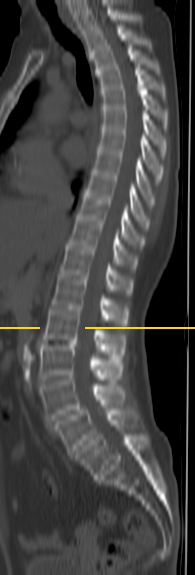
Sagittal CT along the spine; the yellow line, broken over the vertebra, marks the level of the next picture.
Level: L2.
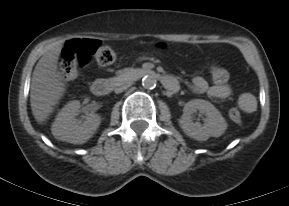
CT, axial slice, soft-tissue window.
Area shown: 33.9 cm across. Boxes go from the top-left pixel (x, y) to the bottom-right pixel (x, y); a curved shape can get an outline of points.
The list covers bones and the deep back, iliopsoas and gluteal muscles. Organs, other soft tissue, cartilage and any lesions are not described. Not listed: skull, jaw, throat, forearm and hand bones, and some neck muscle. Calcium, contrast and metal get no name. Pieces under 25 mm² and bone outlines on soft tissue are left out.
L2 vertebra: (108, 92) to (169, 140). The left 10th rib is at (260, 90) to (264, 105). Left 11th rib: (227, 140) to (238, 148). Left 12th rib at (195, 150) to (205, 153). Right 10th rib: (24, 78) to (29, 96). Right 11th rib: (42, 136) to (52, 146). Right 12th rib at (76, 151) to (85, 154). The left deep back muscles are at (146, 136) to (190, 173). Right deep back muscles: (88, 140) to (134, 173). Left psoas: (158, 103) to (168, 122). Right psoas at (111, 105) to (118, 123).